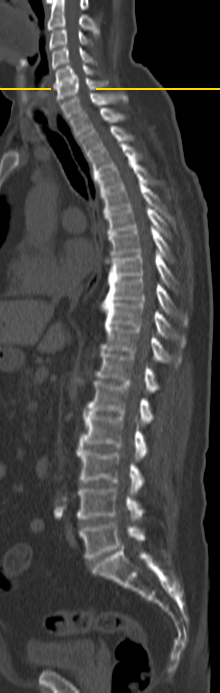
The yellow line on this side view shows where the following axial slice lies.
The slice is at C6.
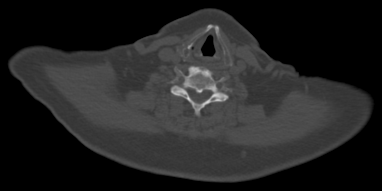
Transverse CT slice, bone window.
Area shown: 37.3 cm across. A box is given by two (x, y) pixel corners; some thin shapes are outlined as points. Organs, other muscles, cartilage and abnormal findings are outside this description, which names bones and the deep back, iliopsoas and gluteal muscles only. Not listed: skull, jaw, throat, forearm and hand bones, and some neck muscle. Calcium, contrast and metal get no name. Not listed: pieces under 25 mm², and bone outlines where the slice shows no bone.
C6 vertebra at (170, 67)-(228, 115). Part of C7: (172, 86)-(179, 89). Left deep back muscles (part): (203, 106)-(231, 132). Right deep back muscles (part): (157, 99)-(185, 126).